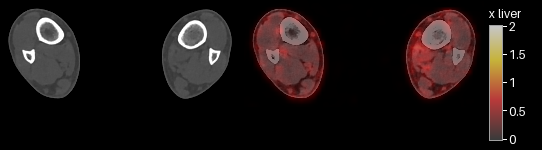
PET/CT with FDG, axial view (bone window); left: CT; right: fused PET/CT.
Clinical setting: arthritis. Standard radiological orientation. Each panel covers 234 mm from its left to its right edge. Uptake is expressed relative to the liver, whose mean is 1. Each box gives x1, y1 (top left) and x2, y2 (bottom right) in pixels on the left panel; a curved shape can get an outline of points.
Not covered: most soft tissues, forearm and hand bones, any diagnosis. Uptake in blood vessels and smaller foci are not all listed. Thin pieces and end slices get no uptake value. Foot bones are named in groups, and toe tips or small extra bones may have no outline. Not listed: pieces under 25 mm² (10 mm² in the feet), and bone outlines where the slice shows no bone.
Lower legs.
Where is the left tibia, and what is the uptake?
At x1=177 y1=20 x2=207 y2=50; mean uptake 0.1 times the liver's.
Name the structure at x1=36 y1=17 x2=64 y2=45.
Right tibia, mean uptake 0.1 times the liver's.
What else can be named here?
Left fibula: x1=208 y1=48 x2=221 y2=65
Right fibula: x1=22 y1=49 x2=35 y2=64